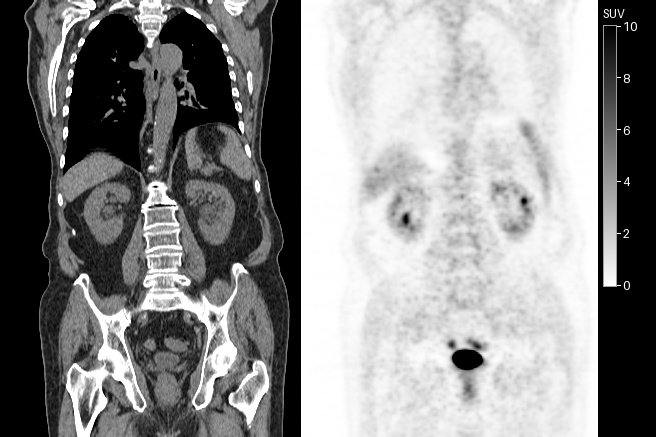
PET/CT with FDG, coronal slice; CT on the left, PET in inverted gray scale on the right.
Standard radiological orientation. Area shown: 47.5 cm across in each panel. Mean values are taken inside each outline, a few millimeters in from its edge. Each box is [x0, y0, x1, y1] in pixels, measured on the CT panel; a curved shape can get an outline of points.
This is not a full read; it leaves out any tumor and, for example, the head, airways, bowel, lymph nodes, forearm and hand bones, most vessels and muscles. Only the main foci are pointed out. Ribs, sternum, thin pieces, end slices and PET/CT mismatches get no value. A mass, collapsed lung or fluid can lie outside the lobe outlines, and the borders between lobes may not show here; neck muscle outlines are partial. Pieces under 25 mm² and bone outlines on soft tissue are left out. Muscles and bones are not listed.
The plane lies in the back part of the trunk.
| Structure | Location | Uptake |
|---|---|---|
| bladder | [156, 353, 178, 368] | peak above the display maximum of SUV 10 |
| left kidney | [185, 180, 234, 243] | mean SUV 3.5 |
| right kidney | [83, 182, 129, 243] | mean SUV 3.3 |
| liver | [62, 154, 122, 202] | mean SUV 2.8 |
| lower lobe of the left lung | [173, 69, 239, 143] | mean SUV 0.7 |
| lower lobe of the right lung | [63, 71, 144, 172] | mean SUV 0.6 |
| upper lobe of the left lung | [160, 13, 226, 72] | mean SUV 0.6 |
| upper lobe of the right lung | [74, 15, 141, 78] | mean SUV 0.6 |
| pancreas | [201, 167, 212, 175] | - |
| spleen | [217, 126, 250, 179] and [185, 128, 201, 170] | mean SUV 2.5 |
| aorta | [152, 45, 181, 166] | mean SUV 1.6 |
| portal or splenic vein | [208, 163, 219, 170] | - |
| pulmonary artery | [187, 83, 191, 87] | - |
On PET there is increased uptake at [150, 339, 183, 370], in or next to the bladder (peak above the display maximum of SUV 10). On PET there is increased uptake at [194, 186, 204, 192], [208, 225, 219, 230] and [219, 197, 228, 213], in or next to the left kidney (highest among them: peak above the display maximum of SUV 10). On PET there is increased uptake at [91, 212, 92, 215], [92, 195, 99, 205] and [98, 212, 112, 230], in or next to the right kidney (highest among them: peak above the display maximum of SUV 10).
There is increased uptake outside the named organs at [163, 379, 171, 397] (SUV up to 6.5 here). Uptake is also increased at [146, 339, 153, 348] (SUV up to 8.5 here).